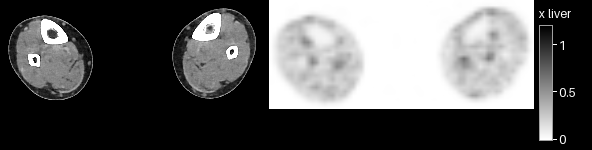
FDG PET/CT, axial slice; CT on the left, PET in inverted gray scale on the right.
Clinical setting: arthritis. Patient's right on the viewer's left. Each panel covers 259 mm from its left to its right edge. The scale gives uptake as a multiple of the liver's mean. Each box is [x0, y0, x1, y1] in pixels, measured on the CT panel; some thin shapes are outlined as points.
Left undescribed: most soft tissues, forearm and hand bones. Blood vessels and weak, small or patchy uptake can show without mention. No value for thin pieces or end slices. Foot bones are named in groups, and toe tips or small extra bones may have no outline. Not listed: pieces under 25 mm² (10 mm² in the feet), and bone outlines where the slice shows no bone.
Lower legs.
The left fibula is at [226, 45, 238, 59]. Right fibula at [28, 54, 40, 67]. Left tibia [193, 12, 221, 42]: mean uptake 0.1 times the liver's. Right tibia, [41, 19, 67, 45], mean uptake 0.1 times the liver's.